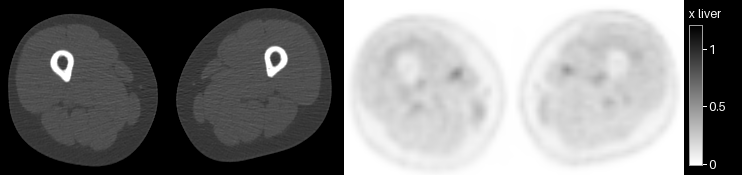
FDG PET/CT, transverse slice (bone window); CT on the left, PET in inverted gray scale on the right.
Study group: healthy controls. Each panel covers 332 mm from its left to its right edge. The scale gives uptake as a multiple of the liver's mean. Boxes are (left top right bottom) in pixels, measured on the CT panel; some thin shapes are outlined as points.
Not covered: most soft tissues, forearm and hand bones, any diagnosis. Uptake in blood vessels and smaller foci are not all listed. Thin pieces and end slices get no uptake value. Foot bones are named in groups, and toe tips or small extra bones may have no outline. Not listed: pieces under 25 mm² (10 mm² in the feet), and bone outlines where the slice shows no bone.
The slice passes through the thighs.
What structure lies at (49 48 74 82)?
Right femur, about 0.1 x liver.
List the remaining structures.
Left femur: (264 44 288 77); about 0.1 x liver